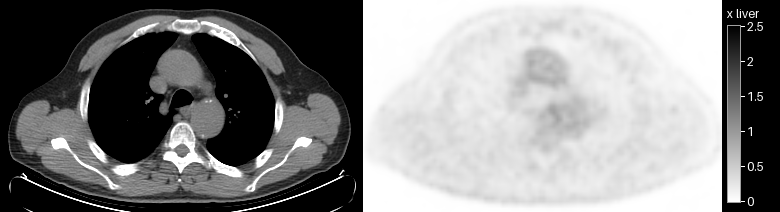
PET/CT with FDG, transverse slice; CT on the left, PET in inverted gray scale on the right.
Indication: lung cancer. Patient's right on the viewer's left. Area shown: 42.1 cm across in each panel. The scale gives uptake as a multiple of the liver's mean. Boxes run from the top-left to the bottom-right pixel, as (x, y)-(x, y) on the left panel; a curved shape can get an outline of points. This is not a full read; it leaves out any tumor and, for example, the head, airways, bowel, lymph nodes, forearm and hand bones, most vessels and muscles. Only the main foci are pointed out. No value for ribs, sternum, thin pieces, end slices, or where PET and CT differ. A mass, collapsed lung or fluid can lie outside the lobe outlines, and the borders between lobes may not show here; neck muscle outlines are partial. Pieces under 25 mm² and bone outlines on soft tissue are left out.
Chest.
The left lower lobe is at (206, 138)-(259, 165), mean uptake 0.3 times the liver's. Right lower lobe at outline (159, 139) (156, 146) (140, 159) (130, 163) (121, 160) (131, 152). The left upper lobe is at (192, 33)-(273, 151), mean uptake 0.2 times the liver's. Right upper lobe, (89, 32)-(176, 160), mean uptake 0.2 times the liver's. The aorta is at (159, 50)-(200, 85) and (191, 100)-(223, 137), mean uptake 0.7 times the liver's. The left deep back muscles are at (184, 164)-(207, 186), mean uptake 0.3 times the liver's. Right deep back muscles, (151, 163)-(175, 186), mean uptake 0.3 times the liver's. The left scapula is at outline (300, 137) (308, 138) (310, 142) (306, 146) (295, 147) (281, 164) (261, 175) (253, 189) (247, 189) (264, 171) (280, 163). Right scapula at outline (56, 138) (63, 138) (71, 151) (83, 163) (105, 175) (117, 186) (111, 187) (101, 174) (80, 163) (66, 148) (54, 148) (52, 140). Sternum at (172, 19)-(200, 33). Vertebra, (163, 123)-(209, 171), mean uptake 0.5 times the liver's. Right ribs at (123, 34)-(136, 43) and (81, 88)-(88, 117) and (89, 142)-(105, 161) and (114, 164)-(136, 174). Left ribs: (237, 41)-(255, 61) and (275, 103)-(282, 131) and (256, 150)-(271, 167) and outline (205, 152) (219, 162) (237, 169) (240, 172) (240, 176) (217, 171).